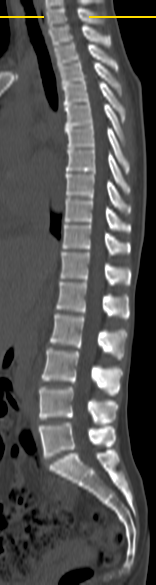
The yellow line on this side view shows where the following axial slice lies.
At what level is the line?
The line crosses the T1 vertebral body.
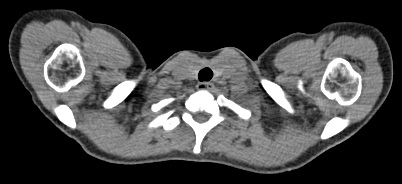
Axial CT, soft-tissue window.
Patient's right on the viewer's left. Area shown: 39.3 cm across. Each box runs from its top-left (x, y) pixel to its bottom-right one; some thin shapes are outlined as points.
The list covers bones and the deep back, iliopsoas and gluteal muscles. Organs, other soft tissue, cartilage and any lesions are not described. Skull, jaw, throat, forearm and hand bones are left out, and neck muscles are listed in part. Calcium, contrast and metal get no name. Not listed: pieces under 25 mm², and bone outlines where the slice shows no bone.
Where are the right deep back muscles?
At (166, 126) to (193, 147).
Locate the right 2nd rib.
At (149, 111) to (172, 126).
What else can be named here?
Right scapula: (54, 105) to (74, 127)
Right 1st rib: (153, 100) to (171, 111)
Left humerus: (321, 57) to (361, 105)
Left 1st rib: (239, 108) to (250, 117)
Right humerus: (44, 43) to (85, 91)
Left scapula: (322, 117) to (348, 138) and (298, 81) to (304, 97)
Right clavicle: (102, 81) to (135, 107)
T1 vertebra: (183, 91) to (223, 152)
Left deep back muscles: (205, 128) to (233, 150)
Part of T2: (163, 117) to (177, 129)
Left clavicle: outline (262, 79) (278, 86) (295, 110) (289, 111) (278, 103) (265, 88)